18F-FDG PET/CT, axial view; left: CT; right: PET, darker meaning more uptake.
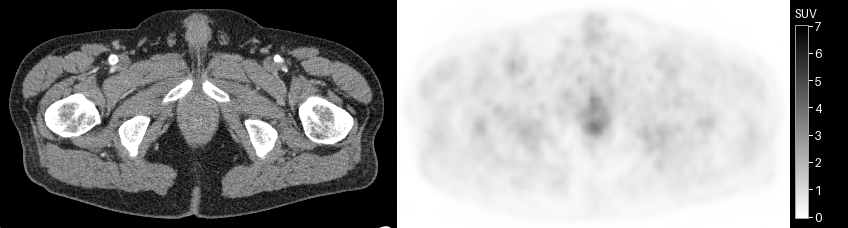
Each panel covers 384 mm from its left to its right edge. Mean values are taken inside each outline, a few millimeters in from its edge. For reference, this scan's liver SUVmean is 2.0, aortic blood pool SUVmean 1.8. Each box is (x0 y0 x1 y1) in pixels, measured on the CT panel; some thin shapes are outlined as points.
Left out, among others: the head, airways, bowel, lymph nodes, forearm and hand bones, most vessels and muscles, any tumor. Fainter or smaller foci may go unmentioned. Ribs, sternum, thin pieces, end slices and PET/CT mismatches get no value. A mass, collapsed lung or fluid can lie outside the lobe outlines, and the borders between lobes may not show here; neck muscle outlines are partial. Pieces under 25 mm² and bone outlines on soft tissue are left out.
Pelvic level.
[{"structure": "left gluteus maximus", "location": "(224 148 355 197)", "uptake": "SUVmean 0.6"}, {"structure": "right gluteus maximus", "location": "(39 144 172 191)", "uptake": "SUVmean 0.7"}, {"structure": "left iliopsoas", "location": "(293 78 314 97)"}, {"structure": "right iliopsoas", "location": "(79 78 95 95)"}, {"structure": "left ischium", "location": "(244 119 277 158)", "uptake": "SUVmean 1.5"}, {"structure": "left pubic bone", "location": "(203 79 229 106)"}, {"structure": "right ischium", "location": "(119 116 149 155)", "uptake": "SUVmean 1.6"}, {"structure": "right pubic bone", "location": "(163 79 191 103)"}, {"structure": "left femur", "location": "(299 96 353 144)", "uptake": "SUVmean 0.7"}, {"structure": "right femur", "location": "(44 93 99 136)", "uptake": "SUVmean 0.8"}]